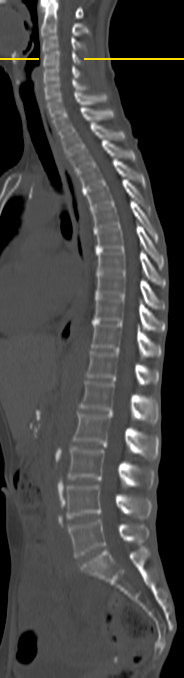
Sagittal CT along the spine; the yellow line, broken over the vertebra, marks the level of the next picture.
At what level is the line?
The line crosses the C4 vertebral body.
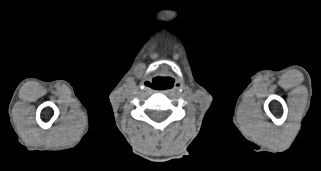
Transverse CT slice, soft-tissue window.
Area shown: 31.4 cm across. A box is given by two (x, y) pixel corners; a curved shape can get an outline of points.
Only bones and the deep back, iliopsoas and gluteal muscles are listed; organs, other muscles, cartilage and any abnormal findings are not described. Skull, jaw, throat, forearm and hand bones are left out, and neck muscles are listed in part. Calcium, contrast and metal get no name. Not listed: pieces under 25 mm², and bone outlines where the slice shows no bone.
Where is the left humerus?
At (264, 94)-(287, 125).
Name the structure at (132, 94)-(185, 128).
C4 vertebra.
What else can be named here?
Right humerus: (36, 101)-(58, 128)